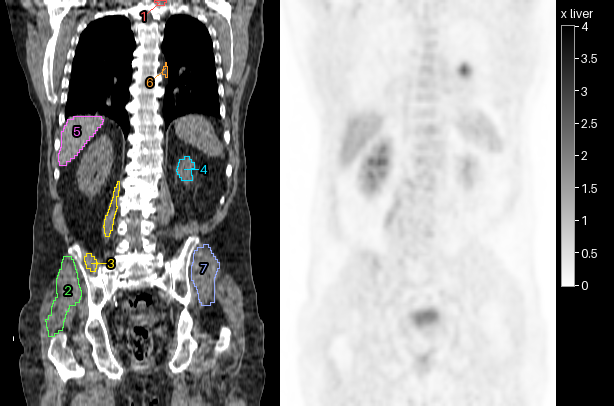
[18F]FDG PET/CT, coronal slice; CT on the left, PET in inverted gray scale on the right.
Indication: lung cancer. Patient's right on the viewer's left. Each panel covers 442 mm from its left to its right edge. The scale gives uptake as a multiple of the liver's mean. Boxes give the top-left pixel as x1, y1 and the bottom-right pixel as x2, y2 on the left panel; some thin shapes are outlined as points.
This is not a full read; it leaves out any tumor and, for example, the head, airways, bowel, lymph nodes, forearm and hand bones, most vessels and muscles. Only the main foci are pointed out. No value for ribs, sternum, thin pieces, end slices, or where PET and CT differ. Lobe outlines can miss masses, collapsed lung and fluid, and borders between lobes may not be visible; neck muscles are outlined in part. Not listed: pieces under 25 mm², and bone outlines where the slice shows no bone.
The plane lies in the back part of the trunk.
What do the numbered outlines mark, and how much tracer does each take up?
1: left paraspinal muscles
2: right gluteus medius, about 0.4 x liver
3: right psoas and iliacus, about 0.9 x liver
4: left kidney
5: liver, here 1.1 times the whole liver's mean
6: aorta
7: left gluteus medius, about 0.3 x liver
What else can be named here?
Right kidney: x1=77 y1=134 x2=112 y2=196; about 1.3 x liver
Lower lobe of the left lung: x1=163 y1=53 x2=219 y2=127; about 0.3 x liver
Lower lobe of the right lung: x1=66 y1=62 x2=131 y2=136; about 0.3 x liver
Upper lobe of the left lung: x1=162 y1=16 x2=214 y2=65; about 0.2 x liver
Upper lobe of the right lung: x1=72 y1=16 x2=135 y2=77; about 0.2 x liver
Spleen: x1=174 y1=116 x2=222 y2=155; about 0.7 x liver
Right paraspinal muscles: x1=124 y1=0 x2=136 y2=5
Left gluteus maximus: x1=221 y1=281 x2=242 y2=333; about 0.3 x liver
Right gluteus maximus: x1=42 y1=297 x2=51 y2=318
Left psoas muscle: x1=159 y1=184 x2=173 y2=221; about 0.3 x liver
Left iliac bone and ischium: x1=169 y1=237 x2=198 y2=374; about 0.3 x liver
Right pelvic bone: outline 75,244 80,250 83,268 92,278 97,277 97,272 100,269 107,299 101,306 99,314 107,334 112,358 115,359 122,372 118,380 113,380 112,377 108,377 104,371 100,371 97,368 92,355 92,344 89,343 85,336 86,322 89,318 88,287 78,262 68,252 70,247 74,247; about 0.4 x liver
Sacrum: x1=102 y1=253 x2=171 y2=299; about 0.4 x liver
Left femur: x1=216 y1=328 x2=229 y2=352
Right femur: x1=48 y1=334 x2=83 y2=383; about 0.2 x liver
Right humerus: x1=43 y1=0 x2=62 y2=5
Left scapula: outline 205,0 230,0 230,30 232,34 232,68 230,72 230,77 228,78 228,80 227,75 228,74 228,72 230,71 230,69 231,68 231,31 230,30 229,25 227,21 227,19 226,18 224,18 224,16 223,15 219,15 219,12 217,11 217,9 216,8 211,8 211,6 210,5 206,5; about 0.3 x liver
Right scapula: outline 63,0 85,0 85,2 84,5 72,5 61,19 52,56 52,93 55,94 56,99 55,102 51,102 45,90 43,77 45,53 53,36 48,6 60,6; about 0.4 x liver
Vertebrae (parts of 18 levels): x1=143 y1=0 x2=148 y2=2 and x1=134 y1=3 x2=156 y2=11 and x1=152 y1=3 x2=170 y2=18 and x1=126 y1=9 x2=141 y2=18 and x1=138 y1=25 x2=159 y2=40 and x1=139 y1=41 x2=159 y2=52 and x1=138 y1=53 x2=158 y2=65 and x1=135 y1=62 x2=157 y2=77 and x1=135 y1=78 x2=158 y2=90 and x1=133 y1=91 x2=156 y2=105 and x1=132 y1=106 x2=159 y2=121 and x1=133 y1=122 x2=160 y2=136 and x1=130 y1=137 x2=162 y2=152 and x1=127 y1=153 x2=163 y2=171 and x1=124 y1=172 x2=162 y2=186 and x1=120 y1=187 x2=158 y2=202 and x1=120 y1=203 x2=153 y2=214 and x1=118 y1=222 x2=126 y2=233 and x1=141 y1=222 x2=153 y2=233 and x1=116 y1=240 x2=128 y2=252 and x1=143 y1=240 x2=154 y2=249 and x1=129 y1=253 x2=140 y2=261 and x1=122 y1=256 x2=126 y2=258; about 0.7 x liver
Right ribs: x1=94 y1=9 x2=127 y2=18 and x1=78 y1=25 x2=85 y2=30 and x1=132 y1=25 x2=136 y2=30 and x1=72 y1=37 x2=77 y2=43 and x1=67 y1=50 x2=73 y2=58 and x1=64 y1=66 x2=70 y2=71 and x1=62 y1=78 x2=67 y2=86 and x1=61 y1=94 x2=66 y2=102 and x1=59 y1=116 x2=63 y2=124 and x1=54 y1=137 x2=58 y2=149 and x1=54 y1=169 x2=58 y2=177
Left ribs: x1=171 y1=6 x2=187 y2=11 and x1=198 y1=16 x2=205 y2=21 and x1=160 y1=22 x2=164 y2=27 and x1=209 y1=28 x2=214 y2=33 and x1=160 y1=37 x2=162 y2=40 and x1=214 y1=41 x2=218 y2=49 and x1=215 y1=56 x2=220 y2=61 and x1=217 y1=69 x2=221 y2=77 and x1=219 y1=84 x2=222 y2=96 and x1=220 y1=106 x2=224 y2=118 and x1=225 y1=131 x2=229 y2=143 and x1=227 y1=166 x2=230 y2=177 and x1=220 y1=197 x2=223 y2=202
On PET there is increased uptake at x1=90 y1=159 x2=93 y2=161 and x1=96 y1=159 x2=104 y2=165, in or next to the right kidney (brightest of these: up to 2.4 x liver).
Focal uptake in the left lung field, in or next to the lower lobe of the left lung, at x1=179 y1=66 x2=189 y2=74: up to 2.4 x liver.